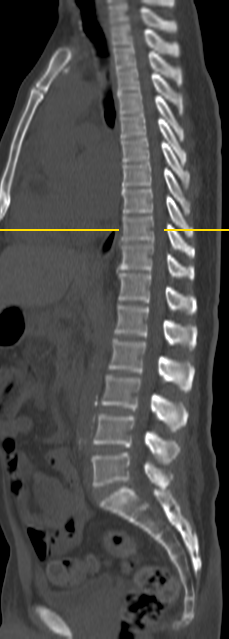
The yellow line on this side view shows where the following axial slice lies.
Level: T10.
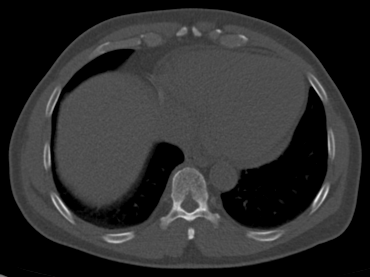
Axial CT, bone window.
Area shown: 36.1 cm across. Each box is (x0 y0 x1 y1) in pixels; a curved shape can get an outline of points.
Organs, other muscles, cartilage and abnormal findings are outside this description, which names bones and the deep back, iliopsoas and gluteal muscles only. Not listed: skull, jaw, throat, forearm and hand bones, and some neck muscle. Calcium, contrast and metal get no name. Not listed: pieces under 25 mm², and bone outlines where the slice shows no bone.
| Structure | Location |
|---|---|
| part of T9 | (189 229 194 239) |
| T10 vertebra | (161 167 218 226) |
| left 7th rib | (307 74 326 100) |
| left 8th rib | (329 127 334 157) |
| left 9th rib | (310 181 329 213) |
| left 10th rib | (247 229 285 240) |
| right 6th rib | (96 46 103 53) |
| right 7th rib | (45 86 60 114) |
| right 8th rib | (44 141 49 168) |
| right 9th rib | (50 192 74 222) |
| right 10th rib | (101 232 132 242) |
| left deep back muscles | (196 221 248 253) |
| right deep back muscles | (135 221 186 253) |